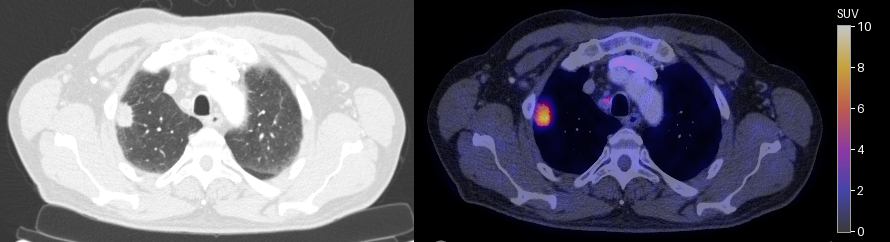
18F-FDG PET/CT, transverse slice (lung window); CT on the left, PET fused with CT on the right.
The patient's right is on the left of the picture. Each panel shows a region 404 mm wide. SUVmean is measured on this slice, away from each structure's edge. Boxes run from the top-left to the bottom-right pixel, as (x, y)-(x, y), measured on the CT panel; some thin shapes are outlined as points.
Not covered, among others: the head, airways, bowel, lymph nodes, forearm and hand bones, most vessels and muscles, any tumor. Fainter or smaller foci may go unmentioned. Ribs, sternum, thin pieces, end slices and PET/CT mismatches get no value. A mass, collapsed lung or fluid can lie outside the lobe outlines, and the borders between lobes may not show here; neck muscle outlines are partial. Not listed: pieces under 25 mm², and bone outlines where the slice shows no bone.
Chest.
On this slice:
- Lower lobe of the left lung: (252, 173)-(269, 179)
- Upper lobe of the left lung: (224, 66)-(301, 177); mean SUV 0.6
- Upper lobe of the right lung: (116, 67)-(201, 172); mean SUV 0.5
- Aorta: (208, 79)-(244, 123); mean SUV 1.7
- Left paraspinal muscles: (208, 180)-(240, 202); mean SUV 0.8
- Right paraspinal muscles: (172, 178)-(200, 203); mean SUV 0.8
- Left scapula: outline (357, 141) (359, 141) (361, 143) (362, 146) (360, 150) (357, 152) (349, 153) (344, 157) (338, 171) (331, 175) (328, 178) (322, 189) (318, 192) (312, 199) (312, 204) (316, 208) (315, 210) (311, 212) (307, 212) (296, 207) (289, 207) (282, 213) (280, 212) (279, 206) (281, 203) (301, 202) (307, 199) (313, 193) (317, 191) (324, 184) (326, 179) (337, 168) (340, 162) (342, 146) (345, 143) (354, 143)
- Right scapula: outline (57, 134) (74, 138) (81, 164) (100, 186) (111, 192) (136, 195) (137, 205) (134, 207) (129, 201) (117, 198) (101, 204) (96, 202) (97, 187) (80, 167) (74, 152) (55, 143); mean SUV 1.2
- Sternum: (181, 31)-(239, 60)
- Vertebrae (parts of two levels): (192, 129)-(223, 143) and (175, 149)-(240, 186); mean SUV 1.2
- Right ribs: (147, 43)-(171, 69) and (104, 95)-(117, 117) and (156, 147)-(190, 185) and (119, 164)-(140, 180)
- Left ribs: (241, 46)-(257, 62) and (296, 87)-(311, 117) and outline (225, 150) (227, 151) (230, 158) (238, 168) (239, 168) (244, 173) (247, 173) (248, 175) (251, 175) (252, 177) (253, 178) (255, 178) (256, 180) (261, 181) (262, 183) (267, 184) (268, 186) (274, 187) (275, 189) (277, 189) (278, 190) (277, 194) (275, 194) (274, 195) (265, 195) (264, 194) (262, 194) (261, 192) (259, 192) (258, 190) (252, 185) (252, 183) (247, 179) (247, 176) (245, 175) (245, 174) (242, 171) (241, 171) (240, 169) (239, 169) (237, 167) (235, 167) (229, 164) (224, 160) (224, 158) (223, 157) (223, 153) and (290, 159)-(303, 177)
There is a focus of increased uptake in the right lung field, in or next to the upper lobe of the right lung (SUV up to 9.0 here), at (115, 99)-(135, 127). A focus of increased uptake lies in the chest, right of the midline, at (184, 95)-(192, 104); SUV up to 3.9 here.